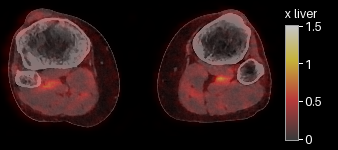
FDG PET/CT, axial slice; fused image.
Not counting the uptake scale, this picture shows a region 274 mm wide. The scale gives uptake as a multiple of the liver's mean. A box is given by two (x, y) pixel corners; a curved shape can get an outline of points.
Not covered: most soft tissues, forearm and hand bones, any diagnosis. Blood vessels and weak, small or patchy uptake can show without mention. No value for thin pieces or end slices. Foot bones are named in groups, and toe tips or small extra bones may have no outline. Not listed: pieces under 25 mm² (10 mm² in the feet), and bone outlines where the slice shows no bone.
Level of the knees.
| Structure | Location | Uptake |
|---|---|---|
| left fibula | (237, 58)-(264, 83) | mean uptake 0.1 times the liver's |
| right fibula | (14, 63)-(41, 86) | mean uptake 0.1 times the liver's |
| left tibia | (193, 12)-(250, 65) | mean uptake 0.1 times the liver's |
| right tibia | (16, 17)-(89, 71) | mean uptake 0.1 times the liver's |